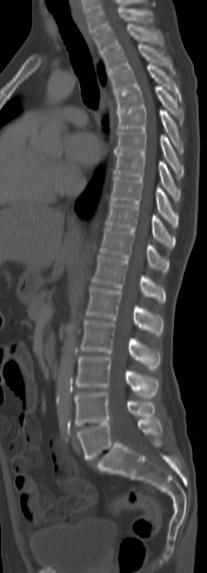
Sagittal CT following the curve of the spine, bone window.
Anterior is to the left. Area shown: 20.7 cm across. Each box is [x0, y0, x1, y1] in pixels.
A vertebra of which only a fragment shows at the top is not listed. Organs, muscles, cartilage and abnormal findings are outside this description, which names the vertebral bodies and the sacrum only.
C7: [83, 0, 99, 10] (only partly shown). The T1 vertebra is at [88, 13, 106, 29]. T2 at [95, 30, 116, 50]. T3: [103, 50, 126, 69]. T4: [110, 69, 135, 90]. T5: [116, 90, 142, 112]. T6 at [119, 110, 145, 128]. The T7 vertebra is at [117, 132, 145, 152]. The T8 vertebra is at [116, 156, 144, 176]. The T9 vertebra is at [111, 180, 142, 201]. The T10 vertebra is at [108, 204, 138, 227]. The T11 vertebra is at [103, 230, 133, 256]. The T12 vertebra is at [95, 258, 127, 287]. L1: [88, 290, 119, 317]. L2: [81, 321, 113, 350]. L3 at [76, 357, 110, 386]. L4: [75, 393, 107, 423]. The L5 vertebra is at [79, 424, 110, 458]. Sacrum and coccyx at [97, 441, 185, 563].